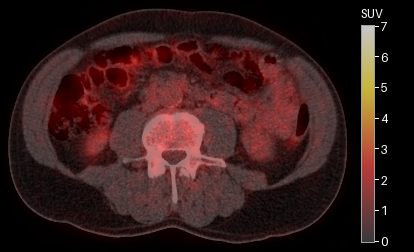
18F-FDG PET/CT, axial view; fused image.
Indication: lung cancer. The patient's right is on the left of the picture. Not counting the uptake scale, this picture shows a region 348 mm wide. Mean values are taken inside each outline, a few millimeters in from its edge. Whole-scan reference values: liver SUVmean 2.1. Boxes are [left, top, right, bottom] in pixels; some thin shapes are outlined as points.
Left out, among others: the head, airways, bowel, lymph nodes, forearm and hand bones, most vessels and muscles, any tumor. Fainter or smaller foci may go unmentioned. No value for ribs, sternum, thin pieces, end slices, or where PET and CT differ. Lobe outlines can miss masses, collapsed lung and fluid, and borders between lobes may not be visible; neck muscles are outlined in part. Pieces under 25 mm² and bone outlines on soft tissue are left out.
Abdominal level.
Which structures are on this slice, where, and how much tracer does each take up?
On this slice:
- Left kidney: [248, 143, 266, 154]
- Right kidney: [90, 136, 104, 152]
- Aorta: [159, 87, 183, 105]; SUVmean 1.4, below the liver
- Inferior vena cava: [142, 96, 159, 111]
- Left deep back muscles: [180, 170, 241, 223]; SUVmean 0.6
- Right deep back muscles: [105, 172, 169, 220]; SUVmean 0.6
- Left psoas: [200, 110, 233, 157]; SUVmean 0.6
- Right psoas: [111, 110, 144, 155]; SUVmean 0.7
- Vertebrae (parts of two levels): outline 182,112 195,116 203,126 198,151 211,158 223,159 224,166 202,163 193,175 186,166 176,166 173,175 176,200 173,202 169,166 160,165 151,177 144,158 129,162 124,162 124,158 141,158 147,154 142,135 154,116 and [156, 166, 164, 174] and [180, 169, 187, 174]; SUVmean 1.9